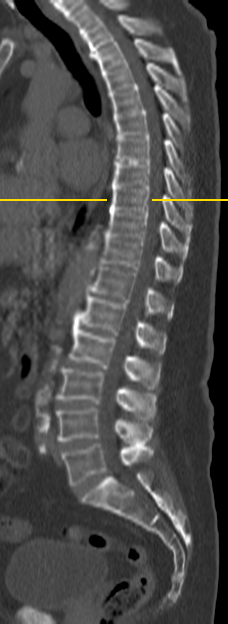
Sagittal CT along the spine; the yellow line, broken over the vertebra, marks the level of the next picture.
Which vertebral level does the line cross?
Level: T9.
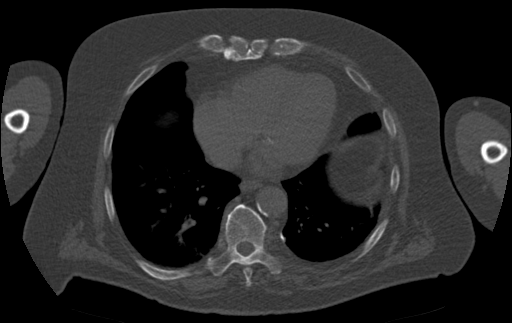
Axial CT, bone window.
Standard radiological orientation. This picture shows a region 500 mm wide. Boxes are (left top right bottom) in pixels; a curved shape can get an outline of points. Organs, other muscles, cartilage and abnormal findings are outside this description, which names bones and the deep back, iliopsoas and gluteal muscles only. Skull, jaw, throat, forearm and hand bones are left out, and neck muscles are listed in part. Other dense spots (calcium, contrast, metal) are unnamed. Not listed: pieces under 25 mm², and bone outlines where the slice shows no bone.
On this slice:
Part of T8: (243 267 251 284)
T9 vertebra: (211 205 280 275)
Left 6th rib: (346 68 370 92)
Left 7th rib: (383 110 394 136)
Left 8th rib: (391 167 397 192)
Left 9th rib: (352 220 387 261)
Right 6th rib: (126 67 154 95)
Right 7th rib: (104 127 113 158)
Right 8th rib: (104 188 114 221)
Right 9th rib: (138 262 190 279) and (205 257 214 269) and (220 240 224 247)
Sternum: (230 40 260 60)
Left humerus: (480 140 507 164)
Right humerus: (4 108 30 134)
Left deep back muscles: (254 268 299 287)
Right deep back muscles: (191 268 242 289)